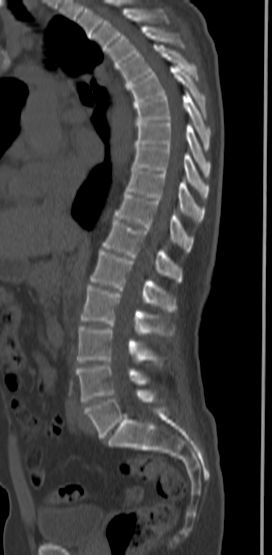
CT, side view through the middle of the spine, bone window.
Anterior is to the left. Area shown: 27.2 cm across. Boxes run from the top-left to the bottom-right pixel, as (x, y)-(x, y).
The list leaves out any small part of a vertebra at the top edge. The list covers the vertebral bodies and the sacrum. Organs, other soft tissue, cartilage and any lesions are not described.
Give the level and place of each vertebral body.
Vertebral levels from the top down:
- T1: (61, 0)-(79, 17) (only partly shown)
- T2: (80, 11)-(98, 31)
- T3: (96, 25)-(117, 46)
- T4: (109, 38)-(133, 62)
- T5: (121, 57)-(147, 81)
- T6: (132, 76)-(162, 101)
- T7: (137, 99)-(168, 120)
- T8: (138, 123)-(170, 143)
- T9: (135, 147)-(168, 170)
- T10: (129, 171)-(164, 197)
- T11: (120, 198)-(156, 224)
- T12: (106, 223)-(144, 254)
- L1: (93, 252)-(131, 287)
- L2: (82, 288)-(119, 323)
- L3: (79, 327)-(111, 359)
- L4: (79, 366)-(112, 398)
- L5: (88, 399)-(120, 433)
- Sacrum and coccyx: (107, 408)-(209, 545)